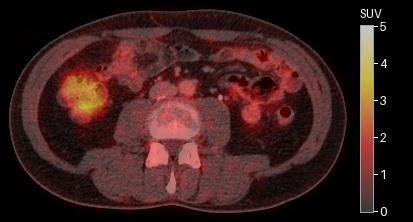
FDG PET/CT, axial slice; PET fused with CT.
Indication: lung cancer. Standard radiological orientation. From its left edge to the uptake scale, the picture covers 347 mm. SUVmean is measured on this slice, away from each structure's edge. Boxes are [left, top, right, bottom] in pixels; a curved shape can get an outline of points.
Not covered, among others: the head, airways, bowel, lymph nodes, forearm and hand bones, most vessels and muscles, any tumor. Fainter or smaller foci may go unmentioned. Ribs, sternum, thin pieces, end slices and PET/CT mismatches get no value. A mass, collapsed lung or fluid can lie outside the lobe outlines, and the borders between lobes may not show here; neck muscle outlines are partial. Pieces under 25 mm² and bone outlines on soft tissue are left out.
Abdomen.
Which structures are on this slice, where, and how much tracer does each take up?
On this slice:
Aorta: [179, 80, 195, 95]
Inferior vena cava: [150, 82, 177, 96]; SUVmean 1.0
Left deep back muscles: [181, 157, 246, 199]; SUVmean 0.6
Right deep back muscles: [96, 156, 164, 199]; SUVmean 0.6
Left psoas: [199, 99, 229, 144]; SUVmean 0.6
Right psoas: [116, 100, 147, 142]; SUVmean 0.7
Vertebrae (parts of two levels): [150, 103, 197, 138] and [145, 142, 161, 166] and [184, 142, 200, 167] and [156, 150, 166, 163] and [179, 150, 191, 164] and [167, 174, 175, 192]